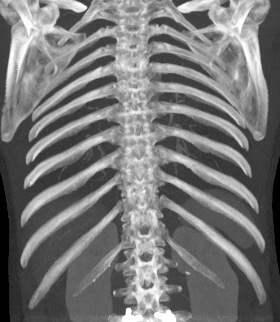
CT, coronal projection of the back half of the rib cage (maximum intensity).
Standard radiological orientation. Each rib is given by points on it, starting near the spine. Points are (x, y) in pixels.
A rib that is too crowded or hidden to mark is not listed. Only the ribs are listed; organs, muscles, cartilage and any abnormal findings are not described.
Right rib 1: (101, 5)
Right rib 2: (103, 15) (82, 25)
Right rib 3: (104, 31) (84, 46)
Right rib 4: (104, 51) (83, 62) (62, 77)
Right rib 5: (103, 71) (83, 81) (62, 93)
Right rib 6: (104, 90) (83, 99) (64, 110)
Right rib 7: (105, 112) (85, 120) (65, 130)
Right rib 8: (107, 135) (87, 144) (67, 157)
Right rib 9: (109, 160) (88, 172) (68, 185)
Right rib 10: (110, 184) (90, 200) (71, 212)
Right rib 11: (113, 213) (93, 232) (74, 251)
Right rib 12: (115, 251) (96, 272) (76, 292)
Left rib 1: (160, 4) (180, 14)
Left rib 2: (161, 13)
Left rib 3: (162, 29) (182, 39)
Left rib 4: (162, 46) (183, 53)
Left rib 5: (162, 67) (183, 71) (203, 79)
Left rib 6: (162, 86) (183, 89) (204, 97)
Left rib 7: (163, 106) (185, 109) (206, 118)
Left rib 8: (165, 130) (187, 135) (208, 144)
Left rib 9: (167, 154) (188, 162) (209, 175)
Left rib 10: (168, 178) (190, 190) (211, 203)
Left rib 11: (170, 204) (192, 220) (214, 237)
Left rib 12: (173, 244) (195, 263) (217, 280)